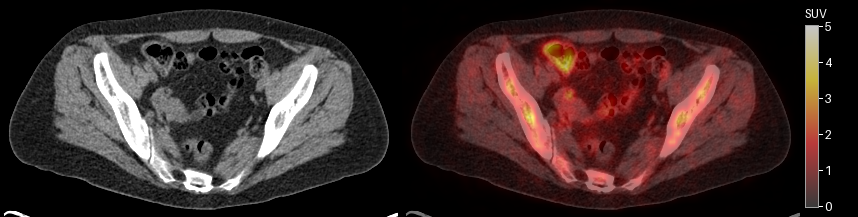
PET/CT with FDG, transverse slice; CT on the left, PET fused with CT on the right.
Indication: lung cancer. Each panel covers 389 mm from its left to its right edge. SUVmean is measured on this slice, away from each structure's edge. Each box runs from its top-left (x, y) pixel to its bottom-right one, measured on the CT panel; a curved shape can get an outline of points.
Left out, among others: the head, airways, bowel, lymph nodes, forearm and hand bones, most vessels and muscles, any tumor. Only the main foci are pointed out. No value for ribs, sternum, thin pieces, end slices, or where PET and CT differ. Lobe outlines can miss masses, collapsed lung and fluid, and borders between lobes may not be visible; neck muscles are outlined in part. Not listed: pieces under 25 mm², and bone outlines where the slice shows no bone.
Pelvis.
On this slice:
- Right iliac artery: (143, 62) to (151, 70)
- Left iliac vein: (255, 76) to (264, 90)
- Right iliac vein: (148, 71) to (156, 82)
- Left gluteus maximus: outline (329, 134) (341, 137) (339, 145) (276, 175) (251, 182) (252, 177) (278, 160); SUVmean 0.6
- Right gluteus maximus: outline (57, 116) (70, 117) (90, 126) (126, 156) (144, 163) (159, 182) (146, 181) (90, 148) (63, 138) (55, 127); SUVmean 0.6
- Left gluteus medius: outline (339, 72) (347, 77) (350, 88) (350, 102) (341, 124) (283, 148) (289, 134) (328, 101); SUVmean 0.8
- Right gluteus medius: outline (68, 57) (74, 60) (80, 88) (119, 128) (119, 136) (112, 136) (84, 119) (66, 115) (58, 108) (55, 91) (57, 69) (61, 60); SUVmean 0.8
- Left gluteus minimus: outline (323, 69) (331, 69) (336, 74) (324, 99) (304, 118) (295, 122) (295, 114) (312, 95); SUVmean 0.9
- Right gluteus minimus: outline (83, 52) (90, 57) (94, 81) (110, 103) (111, 115) (97, 104) (83, 81) (78, 64) (78, 56); SUVmean 0.9
- Left iliopsoas: (263, 49) to (319, 101); SUVmean 0.8
- Right iliopsoas: outline (97, 39) (104, 40) (129, 65) (144, 71) (145, 82) (136, 95) (129, 95) (121, 87) (112, 73) (108, 57) (95, 47) (94, 40); SUVmean 0.9
- Left ilium: outline (308, 65) (316, 68) (310, 96) (291, 117) (270, 152) (258, 155) (265, 138) (269, 112) (288, 95); SUVmean 2.1
- Right ilium: outline (101, 52) (107, 57) (117, 84) (133, 100) (139, 118) (147, 126) (148, 158) (142, 158) (129, 145) (114, 108) (98, 87) (94, 59); SUVmean 2.1
- Sacrum: (183, 169) to (213, 192) and (151, 148) to (174, 181) and (218, 171) to (244, 188); SUVmean 1.3